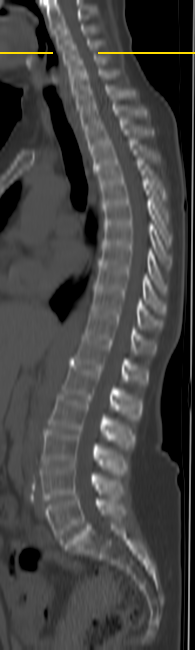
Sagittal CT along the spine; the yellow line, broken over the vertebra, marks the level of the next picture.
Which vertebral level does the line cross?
The line crosses the C4 vertebral body.
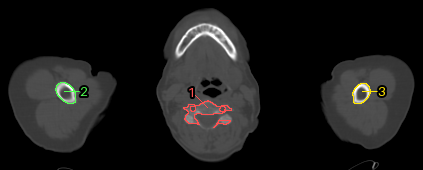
Transverse CT slice, bone window.
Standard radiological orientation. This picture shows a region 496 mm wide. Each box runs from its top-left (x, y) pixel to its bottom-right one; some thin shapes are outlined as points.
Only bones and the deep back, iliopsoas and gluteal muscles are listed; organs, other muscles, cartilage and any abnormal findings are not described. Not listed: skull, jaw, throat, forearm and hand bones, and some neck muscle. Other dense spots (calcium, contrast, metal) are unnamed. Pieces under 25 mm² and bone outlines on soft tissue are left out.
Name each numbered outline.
1: C4
2: right humerus
3: left humerus
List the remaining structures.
Part of C5: (220, 115) to (230, 119)